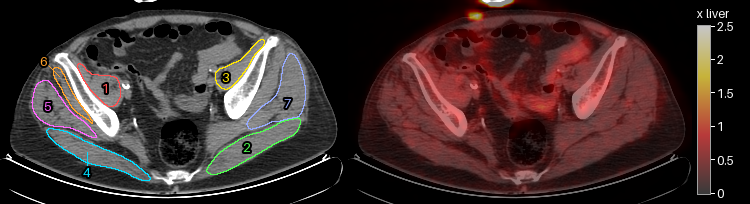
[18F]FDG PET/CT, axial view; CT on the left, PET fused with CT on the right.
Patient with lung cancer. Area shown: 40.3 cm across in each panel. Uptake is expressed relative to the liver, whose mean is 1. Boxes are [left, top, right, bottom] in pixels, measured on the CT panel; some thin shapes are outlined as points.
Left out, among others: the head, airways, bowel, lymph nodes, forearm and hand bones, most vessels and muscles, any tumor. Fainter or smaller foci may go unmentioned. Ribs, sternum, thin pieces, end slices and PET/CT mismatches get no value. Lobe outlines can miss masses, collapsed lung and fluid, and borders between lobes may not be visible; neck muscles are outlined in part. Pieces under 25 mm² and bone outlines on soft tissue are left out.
The slice passes through the pelvis.
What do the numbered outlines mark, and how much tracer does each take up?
1: right iliopsoas, mean uptake 0.7 times the liver's
2: left gluteus maximus, mean uptake 0.4 times the liver's
3: left iliopsoas, mean uptake 0.5 times the liver's
4: right gluteus maximus, mean uptake 0.4 times the liver's
5: right gluteus medius, mean uptake 0.4 times the liver's
6: right gluteus minimus, mean uptake 0.4 times the liver's
7: left gluteus medius, mean uptake 0.4 times the liver's
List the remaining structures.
Left external iliac artery: [209, 66, 215, 71]
Right external iliac artery: [122, 81, 129, 88]
Left external iliac vein: [207, 77, 213, 86]
Right external iliac vein: [123, 90, 131, 98]
Left gluteus minimus: outline 275,48 281,48 284,56 274,87 263,104 251,109 252,101 264,78 269,55; mean uptake 0.4 times the liver's
Left ilium: outline 271,36 276,37 277,42 267,53 257,89 242,114 232,118 226,110 224,97 244,76; mean uptake 0.7 times the liver's
Right ilium: outline 61,53 66,54 89,91 115,114 118,125 113,135 104,132 78,100 64,68 54,60; mean uptake 0.6 times the liver's
Sacrum: [153, 170, 199, 183]
There is also increased uptake at [133, 0, 164, 6] and [124, 14, 131, 18] (highest among them: peak above 2.5 times the liver's mean, the top of the scale), outside the named organs.